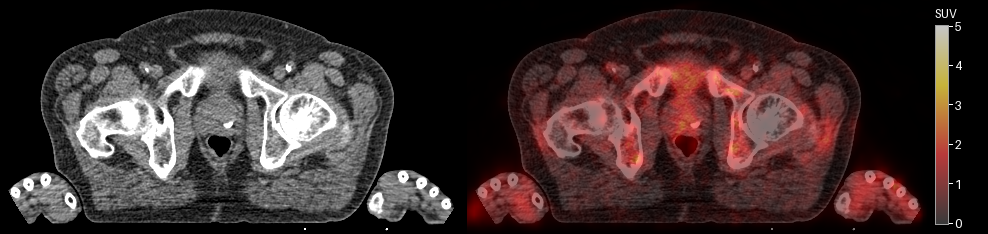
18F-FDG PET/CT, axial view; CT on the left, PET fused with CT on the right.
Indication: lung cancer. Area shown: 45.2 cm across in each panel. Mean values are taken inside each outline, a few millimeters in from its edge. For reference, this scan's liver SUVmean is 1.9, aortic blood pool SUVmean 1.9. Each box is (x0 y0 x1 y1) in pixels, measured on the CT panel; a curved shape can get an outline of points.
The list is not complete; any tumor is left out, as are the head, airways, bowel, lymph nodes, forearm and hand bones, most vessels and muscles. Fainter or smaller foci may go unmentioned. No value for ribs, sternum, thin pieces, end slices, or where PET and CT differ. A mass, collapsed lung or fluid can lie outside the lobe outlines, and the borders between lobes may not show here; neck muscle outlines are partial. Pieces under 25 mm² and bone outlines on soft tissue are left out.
The slice passes through the pelvis.
The bladder is at (206 73 232 102), SUV up to 2.5 here. The left femoral artery is at (286 62 294 72). The right femoral artery is at (140 62 148 72). Left femoral vein at (274 65 285 79). Right femoral vein at (149 65 162 76). Left gluteus maximus, (244 156 359 207), mean SUV 0.5. Right gluteus maximus (83 159 194 207): mean SUV 0.4. Left iliopsoas muscle, (295 63 330 95), mean SUV 0.8. Right iliopsoas muscle (107 67 139 92): mean SUV 0.7. Left acetabulum, superior pubic ramus and ischium outline 241,68 247,68 258,79 287,93 287,98 274,111 274,119 280,120 282,126 299,139 299,146 291,150 276,169 266,169 260,163 266,102 259,95 244,95 237,78 237,71: mean SUV 1.4. Right acetabulum, superior pubic ramus and ischium outline 189,67 205,67 207,73 194,95 186,96 175,90 165,100 167,112 173,120 174,164 164,179 149,164 151,153 143,136 155,122 164,121 158,100 161,101 166,88: mean SUV 1.4. Left femur, (279 92 336 142), mean SUV 0.5. The right femur is at (76 96 155 156), mean SUV 0.7.